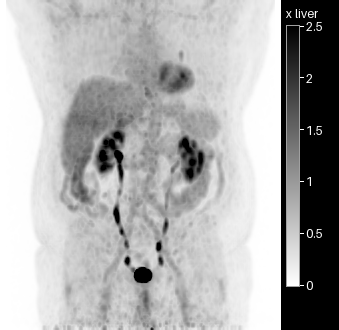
FDG PET of the trunk, maximum intensity projection, seen from the front, from the shoulders to the upper thighs; darker means more uptake.
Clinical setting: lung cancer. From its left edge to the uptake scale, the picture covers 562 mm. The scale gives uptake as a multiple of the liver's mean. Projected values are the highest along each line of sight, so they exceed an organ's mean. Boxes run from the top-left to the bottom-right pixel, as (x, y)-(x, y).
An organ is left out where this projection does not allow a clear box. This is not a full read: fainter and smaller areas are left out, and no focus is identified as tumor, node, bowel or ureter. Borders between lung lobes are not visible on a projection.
Heart, (120, 57)-(194, 103), peak uptake 2.0 times the liver's mean. Liver (60, 78)-(160, 183): projected value about 1.2 x the liver's mean. The spleen is at (169, 107)-(219, 143), projected value about 0.9 x the liver's mean. Right kidney, (92, 127)-(127, 180), peak above 2.5 times the liver's mean, the top of the scale. The left kidney is at (172, 132)-(208, 185), peak above 2.5 times the liver's mean, the top of the scale. Urinary bladder, (130, 267)-(153, 285), peak above 2.5 times the liver's mean, the top of the scale.
There is a focus of increased uptake over the myocardium (peak uptake 2.2 times the liver's mean), at (181, 72)-(185, 77).
Further areas of uptake project over the abdomen or pelvis at (113, 207)-(119, 223), (155, 242)-(161, 250) and (124, 257)-(130, 265); brightest of these: peak above 2.5 times the liver's mean, the top of the scale.